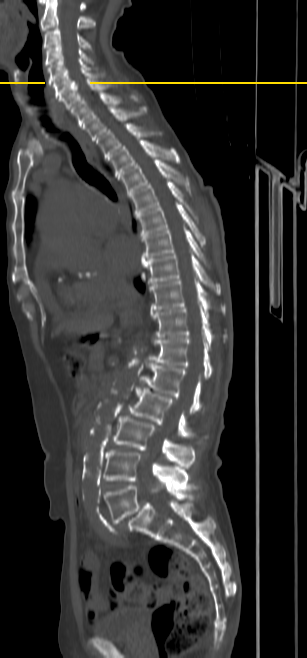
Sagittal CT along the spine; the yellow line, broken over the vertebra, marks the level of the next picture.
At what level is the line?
Level: C6.
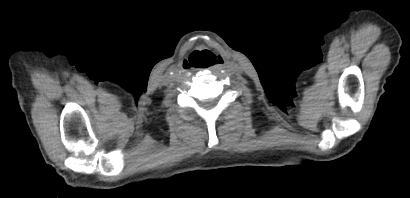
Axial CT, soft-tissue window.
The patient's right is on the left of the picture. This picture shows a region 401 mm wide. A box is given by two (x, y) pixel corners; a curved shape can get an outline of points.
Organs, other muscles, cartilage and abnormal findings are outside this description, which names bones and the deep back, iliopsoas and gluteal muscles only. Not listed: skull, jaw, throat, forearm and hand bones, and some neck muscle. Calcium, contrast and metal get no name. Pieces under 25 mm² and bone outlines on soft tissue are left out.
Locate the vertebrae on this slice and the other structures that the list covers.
Part of C5: (198, 71)-(208, 75). The C6 vertebra is at (188, 75)-(228, 97). Part of C7: outline (229, 91) (238, 94) (215, 117) (213, 129) (216, 142) (210, 146) (207, 121) (193, 106) (180, 104) (178, 97) (186, 95) (199, 108) (209, 111). Left clavicle at (319, 131)-(334, 148). Right clavicle at (98, 151)-(123, 174). The left humerus is at (338, 65)-(363, 113). Right humerus: (60, 102)-(97, 154). The left scapula is at (333, 116)-(359, 136). Right scapula: (66, 150)-(99, 172). Left paraspinal muscles (part): (219, 119)-(240, 145). Right paraspinal muscles (part) at (177, 122)-(203, 147).